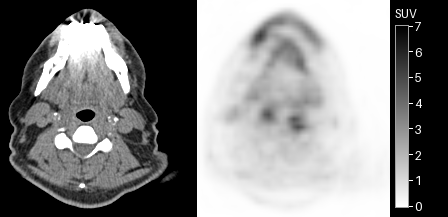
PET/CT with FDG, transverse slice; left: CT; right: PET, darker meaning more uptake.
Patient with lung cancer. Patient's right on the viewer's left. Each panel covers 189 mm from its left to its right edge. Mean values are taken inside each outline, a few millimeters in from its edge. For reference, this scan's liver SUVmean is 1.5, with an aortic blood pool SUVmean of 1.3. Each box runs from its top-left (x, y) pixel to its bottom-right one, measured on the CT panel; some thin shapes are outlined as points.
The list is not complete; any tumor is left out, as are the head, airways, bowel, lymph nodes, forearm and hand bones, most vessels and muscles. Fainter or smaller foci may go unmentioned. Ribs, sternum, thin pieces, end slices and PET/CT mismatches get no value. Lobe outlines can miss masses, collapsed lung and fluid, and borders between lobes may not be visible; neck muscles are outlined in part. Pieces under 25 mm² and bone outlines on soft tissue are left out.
Level of the middle cervical spine.
| Structure | Location |
|---|---|
| cervical vertebrae (parts of two levels) | (74, 125) to (95, 143) and (56, 133) to (70, 147) and (88, 139) to (112, 156) |
Increased uptake at the level of the middle of the neck, over 4 cm in front of the spine, near the midline covers (53, 15) to (122, 74) (peak SUV 5.3 in this picture). Focal uptake at the level of the middle of the neck, left of the midline, next to the spine, at (89, 93) to (121, 134): peak SUV 4.7 in this picture. Focal uptake at the level of the middle of the neck, right of the midline, in front of the spine, at (62, 102) to (82, 124): peak SUV 4.7 in this picture. A focus of increased uptake lies at the level of the middle of the neck, right of the midline, in front of the spine, at (51, 90) to (62, 99); peak SUV 2.9 in this picture.